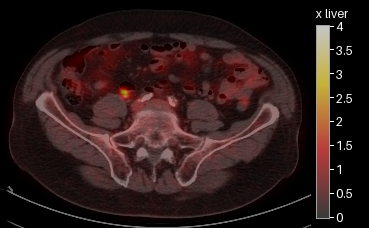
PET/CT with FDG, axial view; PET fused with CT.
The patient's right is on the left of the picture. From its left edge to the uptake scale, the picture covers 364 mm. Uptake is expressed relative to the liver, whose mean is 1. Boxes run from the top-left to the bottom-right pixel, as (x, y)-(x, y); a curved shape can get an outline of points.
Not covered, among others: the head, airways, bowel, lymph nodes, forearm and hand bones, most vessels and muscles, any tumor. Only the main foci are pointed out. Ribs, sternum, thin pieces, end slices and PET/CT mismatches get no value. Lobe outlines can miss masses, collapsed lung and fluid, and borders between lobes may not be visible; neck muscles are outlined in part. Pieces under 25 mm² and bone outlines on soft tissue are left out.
Pelvic level.
Anatomy and uptake:
Left common iliac artery: (167, 96)-(177, 106)
Right common iliac artery: (139, 93)-(150, 101)
Left common iliac vein: (149, 99)-(168, 108)
Right common iliac vein: (131, 100)-(141, 110)
Left deep back muscles: (158, 167)-(176, 191); mean uptake 0.3 times the liver's
Right deep back muscles: (131, 163)-(149, 190); mean uptake 0.3 times the liver's
Left gluteus maximus: (195, 173)-(226, 190); mean uptake 0.2 times the liver's
Right gluteus maximus: (78, 167)-(110, 188); mean uptake 0.3 times the liver's
Left gluteus medius: (203, 127)-(271, 170); mean uptake 0.3 times the liver's
Right gluteus medius: outline (41, 115) (99, 152) (105, 159) (105, 165) (92, 164) (57, 147) (48, 137) (40, 121); mean uptake 0.3 times the liver's
Left iliopsoas: (186, 101)-(254, 138); mean uptake 0.3 times the liver's
Right psoas: (94, 95)-(125, 126); mean uptake 0.4 times the liver's
Right iliacus: (68, 114)-(103, 132)
Left ilium: outline (268, 103) (278, 113) (271, 124) (212, 152) (199, 164) (194, 179) (187, 185) (180, 184) (176, 172) (188, 155) (200, 149) (206, 139) (224, 140) (240, 133); mean uptake 0.4 times the liver's
Right ilium: outline (45, 92) (52, 94) (58, 107) (76, 126) (93, 134) (108, 136) (108, 142) (123, 155) (131, 171) (126, 186) (112, 177) (108, 160) (95, 146) (39, 108) (36, 101); mean uptake 0.5 times the liver's
Sacrum: (109, 110)-(203, 149) and (162, 149)-(172, 161) and (137, 148)-(146, 159); mean uptake 0.5 times the liver's
There is increased uptake outside the named organs at (121, 89)-(127, 96) (peak uptake 3.0 times the liver's mean).